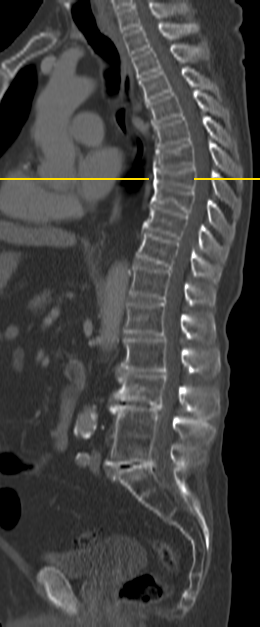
The yellow line on this side view shows where the following axial slice lies.
The line runs through the body of T8.
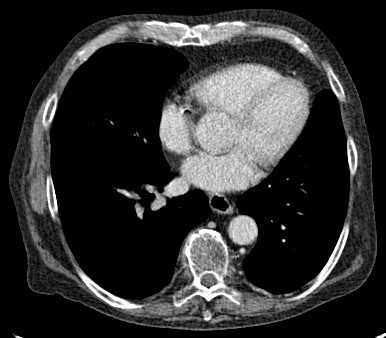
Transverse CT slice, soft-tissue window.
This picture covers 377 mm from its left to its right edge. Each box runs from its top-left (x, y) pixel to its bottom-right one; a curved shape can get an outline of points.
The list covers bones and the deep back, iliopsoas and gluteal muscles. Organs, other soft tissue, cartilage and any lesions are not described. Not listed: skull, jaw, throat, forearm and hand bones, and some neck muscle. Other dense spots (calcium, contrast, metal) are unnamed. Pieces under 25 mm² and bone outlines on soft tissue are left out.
Part of T7: (204, 310) to (211, 320). T8 at (173, 230) to (241, 304). The left rib 6 is at (327, 68) to (344, 100). The left rib 7 is at (347, 138) to (355, 174). Left rib 8 at outline (344, 227) (348, 228) (348, 232) (331, 271) (311, 292) (303, 297) (293, 298) (306, 292) (315, 283) (329, 261). The right rib 6 is at (42, 95) to (55, 126). Right rib 7 at (47, 178) to (57, 218). Right rib 8 at outline (81, 275) (86, 276) (110, 295) (141, 306) (137, 308) (113, 306) (99, 297) (85, 283). The sternum is at (193, 35) to (206, 44). The left paraspinal muscles are at (213, 299) to (261, 314). The right paraspinal muscles are at (158, 298) to (201, 315).